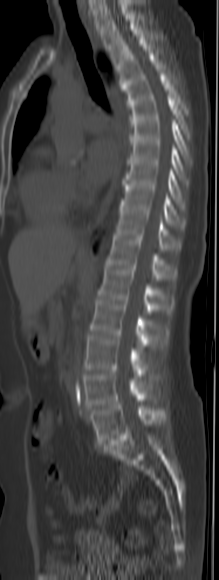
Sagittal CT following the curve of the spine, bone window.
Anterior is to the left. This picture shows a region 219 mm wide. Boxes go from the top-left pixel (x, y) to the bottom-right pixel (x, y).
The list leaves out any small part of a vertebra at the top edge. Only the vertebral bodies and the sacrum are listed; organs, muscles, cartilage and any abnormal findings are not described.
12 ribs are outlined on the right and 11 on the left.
Numbering runs down from C1 and counts 12 vertebrae as thoracic, with or without ribs. That leaves five lumbar vertebrae above the sacrum. Such a spine can be numbered in other ways too.
The vertebral bodies shown are:
- C7: (90, 0) to (106, 10) (only partly shown)
- T1: (95, 10) to (110, 29)
- T2: (101, 30) to (121, 46)
- T3: (110, 45) to (130, 64)
- T4: (119, 64) to (142, 81)
- T5: (129, 80) to (151, 99)
- T6: (132, 100) to (157, 119)
- T7: (134, 120) to (158, 139)
- T8: (132, 143) to (158, 159)
- T9: (130, 165) to (157, 184)
- T10: (122, 185) to (154, 209)
- T11: (117, 215) to (145, 236)
- T12: (108, 235) to (138, 266)
- L1: (101, 270) to (131, 299)
- L2: (93, 303) to (124, 334)
- L3: (85, 338) to (117, 369)
- L4: (83, 375) to (115, 404)
- L5: (92, 410) to (125, 439)
- Sacrum and coccyx: (103, 430) to (184, 564)